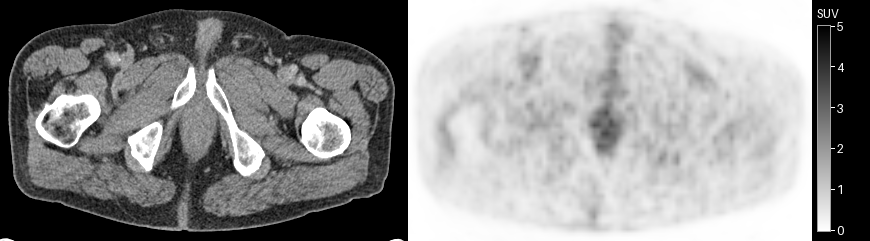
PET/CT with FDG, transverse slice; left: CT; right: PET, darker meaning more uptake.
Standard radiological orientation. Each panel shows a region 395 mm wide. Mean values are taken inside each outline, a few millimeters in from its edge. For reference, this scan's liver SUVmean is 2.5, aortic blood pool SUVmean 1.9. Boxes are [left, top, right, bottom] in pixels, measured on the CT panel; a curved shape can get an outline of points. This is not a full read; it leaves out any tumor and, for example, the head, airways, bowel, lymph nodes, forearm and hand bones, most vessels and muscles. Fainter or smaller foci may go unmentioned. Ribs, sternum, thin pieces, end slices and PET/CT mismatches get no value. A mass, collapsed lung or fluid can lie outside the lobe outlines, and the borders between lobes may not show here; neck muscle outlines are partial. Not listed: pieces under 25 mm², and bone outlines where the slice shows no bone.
Pelvis.
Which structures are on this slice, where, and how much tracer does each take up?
Right femoral artery: [110, 54, 117, 61]. The left gluteus maximus is at [207, 159, 363, 213], mean SUV 0.7. Right gluteus maximus, [30, 145, 172, 204], mean SUV 0.7. Left iliopsoas muscle at [304, 96, 318, 110]. Right iliopsoas muscle, [79, 70, 104, 92], mean SUV 1.1. Left ischium and pubis outline 210,70 214,71 215,81 226,97 238,129 263,151 257,169 247,175 242,175 235,167 235,150 227,125 208,96 205,84: mean SUV 1.4. Right ischium [128, 122, 161, 170]: mean SUV 1.3. Right pubis, [171, 68, 195, 109], mean SUV 1.4. Left femur, [301, 108, 350, 158], mean SUV 1.1. Right femur [35, 94, 100, 147]: mean SUV 0.8.